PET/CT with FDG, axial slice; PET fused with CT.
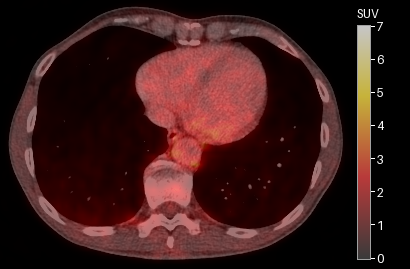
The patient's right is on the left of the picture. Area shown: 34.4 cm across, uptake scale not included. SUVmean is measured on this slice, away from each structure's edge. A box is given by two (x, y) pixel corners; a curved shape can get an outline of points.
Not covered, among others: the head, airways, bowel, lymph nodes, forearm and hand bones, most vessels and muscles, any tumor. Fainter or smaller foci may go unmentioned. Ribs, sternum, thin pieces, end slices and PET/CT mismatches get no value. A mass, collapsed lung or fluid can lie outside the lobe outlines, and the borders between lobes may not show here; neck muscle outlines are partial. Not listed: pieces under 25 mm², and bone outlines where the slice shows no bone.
Chest.
[{"structure": "left lower lobe", "location": "(194, 101)-(320, 227)", "uptake": "SUVmean about 0.6"}, {"structure": "right lower lobe", "location": "(32, 86)-(166, 225)", "uptake": "SUVmean about 0.6"}, {"structure": "right middle lobe", "location": "(38, 28)-(173, 97)", "uptake": "SUVmean about 0.3"}, {"structure": "left upper lobe", "location": "(240, 37)-(320, 120)", "uptake": "SUVmean about 0.3"}, {"structure": "myocardium", "location": "outline (238, 48) (251, 49) (265, 63) (270, 81) (267, 104) (250, 127) (226, 139) (214, 139) (194, 124) (187, 113) (187, 97) (218, 60)", "uptake": "SUVmean about 1.8"}, {"structure": "right atrium", "location": "(135, 66)-(182, 122)", "uptake": "SUVmean about 1.9"}, {"structure": "left ventricle", "location": "(194, 55)-(260, 128)", "uptake": "SUVmean about 1.9"}, {"structure": "right ventricle", "location": "(154, 43)-(237, 99)", "uptake": "SUVmean about 1.9"}, {"structure": "aorta", "location": "(172, 138)-(200, 164)", "uptake": "SUVmean about 2.3"}, {"structure": "inferior vena cava", "location": "(146, 109)-(174, 128)"}, {"structure": "left deep back muscles", "location": "(175, 229)-(230, 250)", "uptake": "SUVmean about 0.9"}, {"structure": "right deep back muscles", "location": "(118, 229)-(165, 250)", "uptake": "SUVmean about 1.0"}, {"structure": "vertebrae (parts of two levels)", "location": "(144, 175)-(191, 208) and (138, 214)-(199, 236) and (167, 237)-(173, 247)", "uptake": "SUVmean about 1.8"}, {"structure": "right ribs", "location": "(35, 54)-(53, 76) and (27, 108)-(36, 131) and (26, 149)-(33, 176) and (40, 197)-(65, 224) and (84, 228)-(114, 234)"}, {"structure": "left ribs", "location": "(278, 38)-(297, 56) and (315, 80)-(328, 102) and (321, 123)-(327, 147) and (311, 161)-(320, 188) and (274, 205)-(302, 230) and (226, 228)-(256, 237)"}]